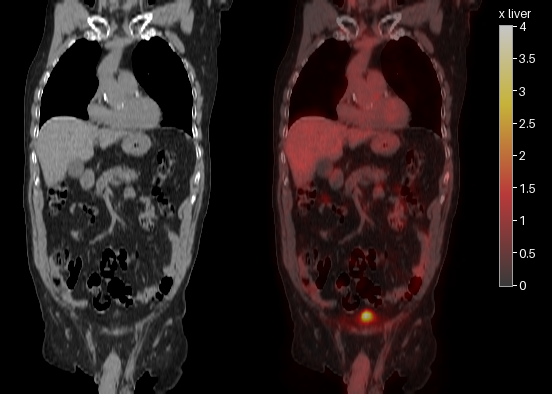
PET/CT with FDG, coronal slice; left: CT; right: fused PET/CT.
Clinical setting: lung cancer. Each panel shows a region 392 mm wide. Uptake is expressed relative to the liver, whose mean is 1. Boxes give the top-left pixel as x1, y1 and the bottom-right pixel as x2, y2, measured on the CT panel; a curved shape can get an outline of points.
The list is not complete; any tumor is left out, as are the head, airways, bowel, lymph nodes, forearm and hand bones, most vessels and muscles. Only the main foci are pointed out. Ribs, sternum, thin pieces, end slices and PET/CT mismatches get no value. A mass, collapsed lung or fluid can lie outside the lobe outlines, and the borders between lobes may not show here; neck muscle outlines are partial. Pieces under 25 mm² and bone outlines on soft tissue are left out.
The plane lies in the middle of the trunk.
Anatomy and uptake:
- Gallbladder: x1=67 y1=159 x2=83 y2=177; mean uptake 0.3 times the liver's
- Liver: x1=37 y1=116 x2=128 y2=187; mean uptake on this slice 1.0 times the whole liver's mean
- Left lower lobe: x1=161 y1=106 x2=190 y2=133; mean uptake 0.2 times the liver's
- Right lower lobe: x1=40 y1=116 x2=48 y2=124
- Right middle lobe: x1=40 y1=84 x2=96 y2=118; mean uptake 0.2 times the liver's
- Left upper lobe: x1=133 y1=38 x2=192 y2=115; mean uptake 0.2 times the liver's
- Right upper lobe: x1=46 y1=41 x2=99 y2=87; mean uptake 0.1 times the liver's
- Pancreas: x1=96 y1=166 x2=139 y2=193; mean uptake 0.5 times the liver's
- Stomach: x1=121 y1=134 x2=150 y2=155; mean uptake 0.7 times the liver's
- Myocardium: x1=122 y1=97 x2=161 y2=130
- Right atrium: x1=86 y1=91 x2=107 y2=124; mean uptake 0.7 times the liver's
- Left ventricle: x1=131 y1=100 x2=155 y2=124; mean uptake 0.8 times the liver's
- Right ventricle: x1=103 y1=106 x2=129 y2=130; mean uptake 0.7 times the liver's
- Aorta: x1=98 y1=44 x2=121 y2=102; mean uptake 0.8 times the liver's
- Portal and splenic vein: x1=113 y1=181 x2=119 y2=183
- Main pulmonary artery: x1=117 y1=72 x2=136 y2=96; mean uptake 0.8 times the liver's
- Left clavicle: x1=130 y1=13 x2=151 y2=33; mean uptake 0.2 times the liver's
- Right clavicle: x1=88 y1=16 x2=108 y2=37; mean uptake 0.3 times the liver's
- Right ribs: x1=69 y1=41 x2=74 y2=46 and x1=53 y1=59 x2=57 y2=65 and x1=44 y1=75 x2=48 y2=83 and x1=38 y1=91 x2=42 y2=99 and x1=36 y1=109 x2=39 y2=118 and x1=34 y1=128 x2=37 y2=137 and x1=32 y1=153 x2=35 y2=162 and x1=34 y1=175 x2=38 y2=180
- Left ribs: x1=146 y1=31 x2=157 y2=37 and x1=189 y1=75 x2=193 y2=80 and x1=192 y1=91 x2=196 y2=99 and x1=192 y1=106 x2=195 y2=118 and x1=192 y1=125 x2=196 y2=137 and x1=196 y1=147 x2=200 y2=158 and x1=195 y1=172 x2=199 y2=183
Further areas of uptake in the abdomen or pelvis: x1=112 y1=313 x2=123 y2=321; peak uptake 3.8 times the liver's mean.